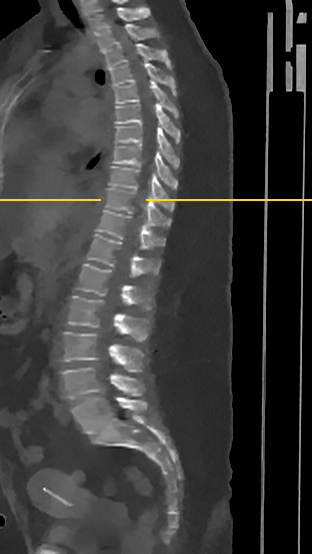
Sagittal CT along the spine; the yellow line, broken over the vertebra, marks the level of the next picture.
Level: T10.
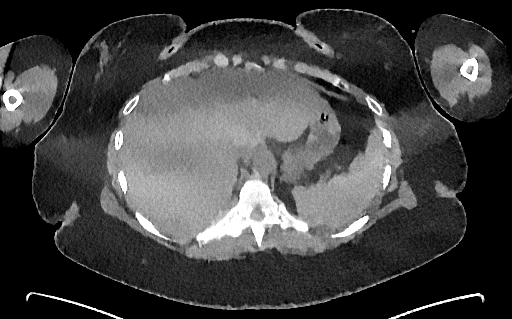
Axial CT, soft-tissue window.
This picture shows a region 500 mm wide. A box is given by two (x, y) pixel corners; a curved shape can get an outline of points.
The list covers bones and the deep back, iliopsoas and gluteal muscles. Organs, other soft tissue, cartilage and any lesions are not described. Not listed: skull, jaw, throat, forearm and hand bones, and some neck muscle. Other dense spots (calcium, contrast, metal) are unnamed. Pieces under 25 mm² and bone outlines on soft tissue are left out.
Part of T9 at (253, 227)-(263, 248). T10 vertebra: (229, 180)-(284, 236). Left 5th rib at (334, 78)-(348, 89). Left 6th rib: (366, 98)-(380, 115). Left 7th rib at (383, 130)-(390, 146). Left 8th rib at (383, 167)-(390, 189). Left 9th rib: (331, 216)-(367, 237). The left 10th rib is at (278, 206)-(307, 230). Right 6th rib at (123, 96)-(137, 114). Right 7th rib: (115, 132)-(122, 149). Right 8th rib: (118, 172)-(126, 194). The right 9th rib is at (137, 215)-(174, 242). Right 10th rib at outline (234, 208) (237, 212) (236, 218) (225, 232) (207, 240) (197, 237) (221, 222). Left humerus at (461, 57)-(478, 79). The right humerus is at (3, 88)-(22, 110). Left deep back muscles at (264, 229)-(313, 251). Right deep back muscles: (201, 232)-(254, 255).